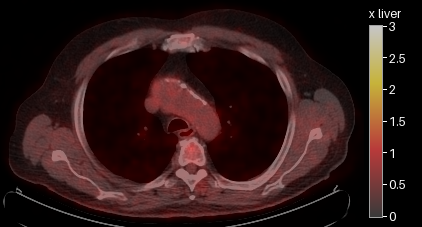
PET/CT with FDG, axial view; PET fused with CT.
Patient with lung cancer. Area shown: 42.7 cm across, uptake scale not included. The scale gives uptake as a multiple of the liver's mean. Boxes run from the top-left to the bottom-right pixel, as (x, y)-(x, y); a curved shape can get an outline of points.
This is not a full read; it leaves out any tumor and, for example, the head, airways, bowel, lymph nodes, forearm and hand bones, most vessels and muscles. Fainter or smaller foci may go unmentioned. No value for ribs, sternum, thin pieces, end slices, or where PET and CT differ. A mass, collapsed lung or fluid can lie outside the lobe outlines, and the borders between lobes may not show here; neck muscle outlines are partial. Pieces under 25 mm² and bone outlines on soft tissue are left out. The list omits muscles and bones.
Thoracic level.
Left upper lobe, (188, 49)-(287, 179), mean uptake 0.2 times the liver's. Right upper lobe (84, 51)-(176, 182): mean uptake 0.2 times the liver's. Aorta, (157, 83)-(219, 138), mean uptake 0.6 times the liver's.